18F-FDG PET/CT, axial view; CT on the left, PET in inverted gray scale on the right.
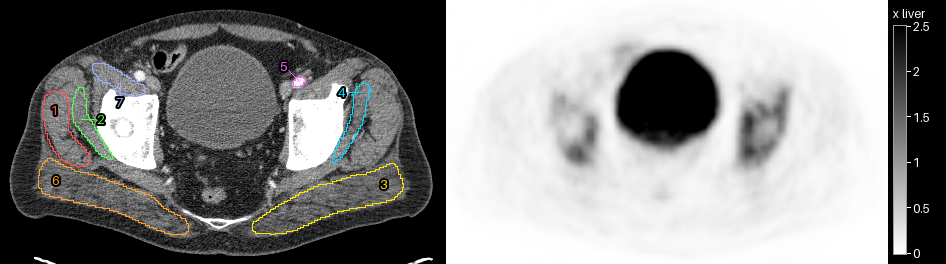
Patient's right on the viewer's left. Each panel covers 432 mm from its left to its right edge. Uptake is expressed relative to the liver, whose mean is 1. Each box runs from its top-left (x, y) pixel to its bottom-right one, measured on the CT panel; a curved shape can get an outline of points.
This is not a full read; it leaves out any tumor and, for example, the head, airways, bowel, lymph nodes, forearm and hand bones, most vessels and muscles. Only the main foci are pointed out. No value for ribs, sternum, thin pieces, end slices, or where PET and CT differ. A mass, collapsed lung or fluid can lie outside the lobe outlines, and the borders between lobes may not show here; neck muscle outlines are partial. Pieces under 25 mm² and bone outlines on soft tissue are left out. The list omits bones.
Pelvic level.
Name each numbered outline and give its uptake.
1: right gluteus medius, mean uptake 0.2 times the liver's
2: right gluteus minimus, mean uptake 0.1 times the liver's
3: left gluteus maximus, mean uptake 0.2 times the liver's
4: left gluteus minimus, mean uptake 0.2 times the liver's
5: left iliac artery
6: right gluteus maximus, mean uptake 0.2 times the liver's
7: right iliopsoas, mean uptake 0.3 times the liver's
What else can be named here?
Right iliac artery: (135, 71) to (144, 80)
Left iliac vein: (279, 81) to (292, 97)
Right iliac vein: (145, 77) to (160, 91)
Left gluteus medius: (343, 89) to (397, 171); mean uptake 0.2 times the liver's
Left iliopsoas: (298, 61) to (355, 97); mean uptake 0.3 times the liver's
There is also increased uptake at (172, 51) to (270, 141) (peak over 2.5 x liver, where the scale ends).